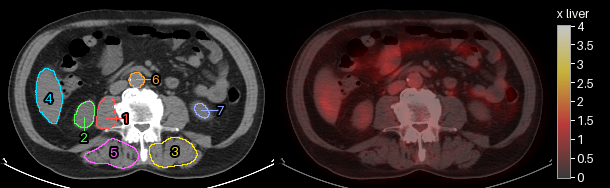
FDG PET/CT, axial view; left: CT; right: fused PET/CT.
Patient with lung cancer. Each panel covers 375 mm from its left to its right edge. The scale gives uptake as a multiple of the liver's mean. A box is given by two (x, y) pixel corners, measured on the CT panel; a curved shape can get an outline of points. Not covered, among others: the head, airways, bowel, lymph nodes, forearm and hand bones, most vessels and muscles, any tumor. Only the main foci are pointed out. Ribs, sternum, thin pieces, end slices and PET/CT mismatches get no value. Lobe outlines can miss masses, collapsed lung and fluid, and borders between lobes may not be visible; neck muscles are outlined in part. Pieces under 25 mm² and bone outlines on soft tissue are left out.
The slice passes through the abdomen.
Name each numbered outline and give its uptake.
1: right psoas, mean uptake 0.4 times the liver's
2: right kidney
3: left deep back muscles, mean uptake 0.3 times the liver's
4: liver, here 0.8 times the whole liver's mean
5: right deep back muscles, mean uptake 0.3 times the liver's
6: aorta, mean uptake 0.9 times the liver's
7: left kidney
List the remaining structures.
Inferior vena cava: (110, 80)-(127, 93); mean uptake 0.9 times the liver's
Left psoas: (164, 96)-(187, 127); mean uptake 0.3 times the liver's
Vertebrae (parts of two levels): outline (140, 95) (156, 100) (161, 126) (177, 129) (161, 130) (158, 141) (150, 133) (144, 133) (141, 138) (145, 153) (144, 159) (141, 156) (142, 147) (140, 135) (137, 132) (132, 132) (125, 140) (118, 131) (105, 130) (121, 126) (123, 124) (121, 107) (133, 97) and (128, 133)-(139, 142) and (144, 134)-(153, 141); mean uptake 0.5 times the liver's